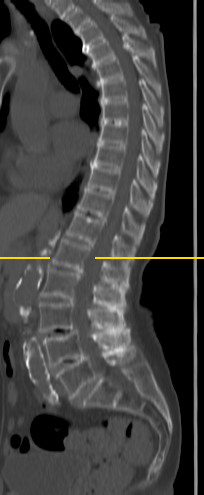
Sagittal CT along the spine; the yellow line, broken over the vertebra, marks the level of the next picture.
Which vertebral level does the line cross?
The slice is at L1.
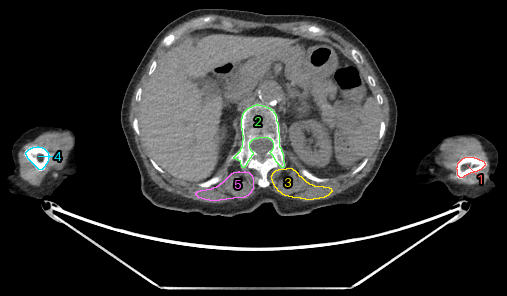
Axial CT, soft-tissue window.
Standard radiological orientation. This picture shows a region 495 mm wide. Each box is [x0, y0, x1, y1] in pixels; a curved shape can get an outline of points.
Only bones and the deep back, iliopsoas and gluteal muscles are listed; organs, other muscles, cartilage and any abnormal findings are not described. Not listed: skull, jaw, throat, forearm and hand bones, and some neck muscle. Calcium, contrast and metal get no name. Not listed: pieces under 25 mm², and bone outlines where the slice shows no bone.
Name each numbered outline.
1: left humerus
2: L1 vertebra
3: left deep back muscles
4: right humerus
5: right deep back muscles
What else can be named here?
Part of T12: [249, 159, 275, 186]
Left 7th rib: [353, 52, 362, 62]
Left 8th rib: [369, 77, 374, 85]
Left 9th rib: [377, 96, 382, 103]
Left 10th rib: [380, 123, 384, 137]
Left 11th rib: [354, 161, 366, 172]
Left 12th rib: [303, 171, 321, 180]
Right 7th rib: [164, 36, 172, 43]
Right 8th rib: [149, 62, 155, 73]
Right 9th rib: [136, 89, 140, 100]
Right 10th rib: [134, 120, 137, 133]
Right 12th rib: [201, 178, 218, 186]